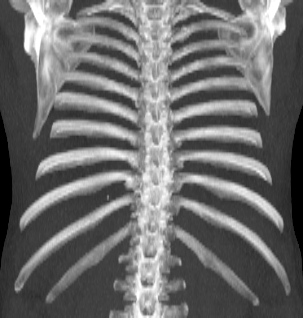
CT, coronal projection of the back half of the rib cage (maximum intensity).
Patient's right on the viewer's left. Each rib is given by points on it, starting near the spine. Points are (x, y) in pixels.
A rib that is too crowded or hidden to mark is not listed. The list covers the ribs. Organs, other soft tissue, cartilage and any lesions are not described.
Right 1st rib: (125, 3)
Left 1st rib: (184, 4)
Right 2nd rib: (125, 13) (104, 11)
Left 2nd rib: (184, 14) (225, 15)
Right 3rd rib: (126, 32) (105, 22)
Left 3rd rib: (184, 33) (205, 25)
Right 4th rib: (126, 49) (105, 42)
Left 4th rib: (184, 50) (205, 46)
Right 5th rib: (126, 69) (105, 62) (85, 59)
Left 5th rib: (184, 70) (205, 63) (226, 61)
Right 6th rib: (125, 90) (104, 83) (83, 79)
Left 6th rib: (183, 90) (204, 84) (225, 83)
Right 7th rib: (125, 112) (104, 106) (83, 101)
Left 7th rib: (183, 113) (204, 108) (225, 107)
Right 8th rib: (126, 134) (105, 130) (84, 127)
Left 8th rib: (184, 135) (205, 133) (226, 133)
Right 9th rib: (126, 156) (105, 153) (84, 157)
Left 9th rib: (184, 156) (205, 156) (226, 161)
Right 10th rib: (126, 177) (105, 180) (84, 186)
Left 10th rib: (184, 178) (205, 181) (225, 188)
Right 11th rib: (124, 199) (102, 211) (80, 225)
Left 11th rib: (182, 202) (203, 210) (222, 220)
Right 12th rib: (121, 234) (99, 252) (77, 269)
Left 12th rib: (180, 233) (199, 249) (219, 266)